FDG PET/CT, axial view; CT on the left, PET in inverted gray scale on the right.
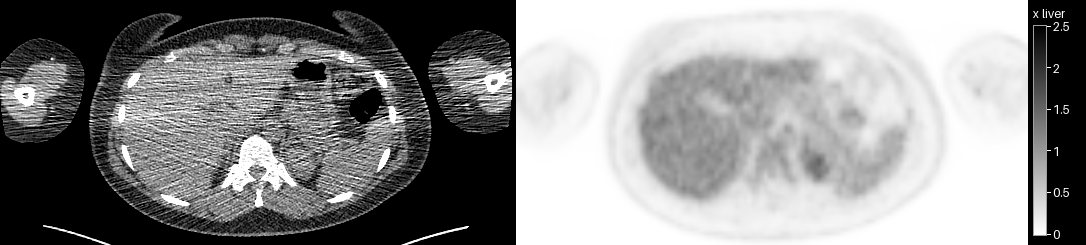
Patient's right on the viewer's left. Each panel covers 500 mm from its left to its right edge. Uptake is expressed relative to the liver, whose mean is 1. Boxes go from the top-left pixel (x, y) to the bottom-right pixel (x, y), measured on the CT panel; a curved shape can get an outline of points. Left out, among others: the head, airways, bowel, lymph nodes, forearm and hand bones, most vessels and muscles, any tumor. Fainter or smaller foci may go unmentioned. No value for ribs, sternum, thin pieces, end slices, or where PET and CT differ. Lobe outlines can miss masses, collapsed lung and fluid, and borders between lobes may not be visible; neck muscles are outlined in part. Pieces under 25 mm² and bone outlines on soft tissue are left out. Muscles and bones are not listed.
The slice passes through the abdomen.
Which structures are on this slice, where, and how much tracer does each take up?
The right adrenal is at (226, 145) to (231, 158). Left kidney, (288, 153) to (311, 175), about 1.4 x liver. Liver (124, 56) to (303, 198): mean uptake on this slice 1.0 times the whole liver's mean. Pancreas: (290, 108) to (314, 138). Spleen (316, 119) to (387, 193): about 0.8 x liver. Stomach with its contents (292, 58) to (341, 138): about 0.5 x liver. Aorta, (262, 121) to (283, 141), about 0.8 x liver. IVC at (226, 122) to (246, 143).